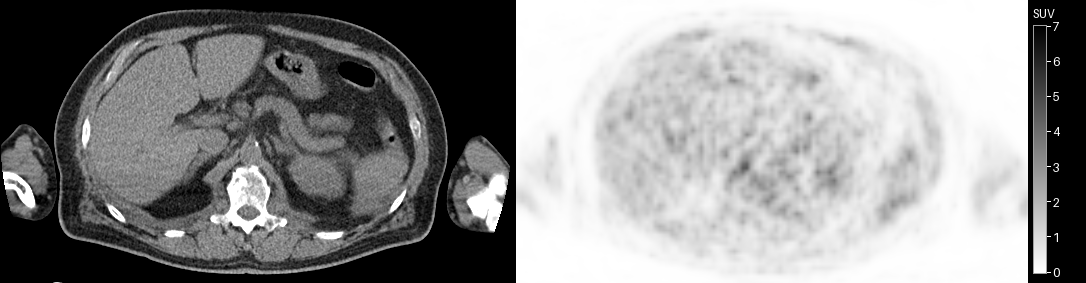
PET/CT with FDG, axial view; CT on the left, PET in inverted gray scale on the right.
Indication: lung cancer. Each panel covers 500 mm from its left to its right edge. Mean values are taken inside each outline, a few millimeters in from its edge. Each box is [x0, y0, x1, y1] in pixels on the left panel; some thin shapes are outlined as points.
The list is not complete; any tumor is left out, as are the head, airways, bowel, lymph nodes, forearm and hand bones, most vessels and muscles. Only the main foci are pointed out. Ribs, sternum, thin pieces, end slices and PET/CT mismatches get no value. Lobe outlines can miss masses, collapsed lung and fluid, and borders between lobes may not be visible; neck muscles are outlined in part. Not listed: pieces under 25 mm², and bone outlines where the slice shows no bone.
Abdominal level.
The left adrenal gland is at [272, 136, 296, 154]. Right adrenal gland: [190, 153, 211, 167]. Left kidney, [289, 155, 344, 197], SUVmean about 2.1, above the liver. Liver, [91, 35, 263, 203], SUVmean about 1.5. Pancreas outline 266,95 291,102 312,136 340,138 342,144 328,149 301,146 276,112 271,109 260,111 255,107 255,99: SUVmean about 1.6, similar to the liver. The spleen is at [352, 153, 408, 214], SUVmean about 1.5, similar to the liver. The stomach is at [264, 50, 323, 98], SUVmean about 1.3, similar to the liver. Aorta [240, 141, 260, 163]: SUVmean about 1.3, similar to the liver. The inferior vena cava is at [200, 128, 228, 154], SUVmean about 1.5, similar to the liver. Portal and splenic vein: [194, 115, 223, 124] and [278, 122, 288, 137]. Left deep back muscles [252, 227, 320, 258]: SUVmean about 0.8. The right deep back muscles are at [169, 227, 242, 255], SUVmean about 0.8. Left psoas: [274, 201, 279, 207]. Right psoas at [217, 198, 223, 206]. Left humerus, [468, 183, 505, 218], SUVmean about 0.4. Right humerus [3, 172, 33, 206]: SUVmean about 0.4. The vertebra is at [211, 165, 285, 232], SUVmean about 2.2. Right ribs: [83, 118, 90, 143] and [107, 204, 123, 221] and [164, 230, 183, 235]. Left ribs: [411, 121, 419, 137] and [391, 188, 405, 211] and [318, 232, 342, 238].